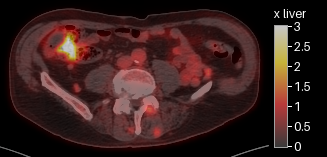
FDG PET/CT, axial slice; fused image.
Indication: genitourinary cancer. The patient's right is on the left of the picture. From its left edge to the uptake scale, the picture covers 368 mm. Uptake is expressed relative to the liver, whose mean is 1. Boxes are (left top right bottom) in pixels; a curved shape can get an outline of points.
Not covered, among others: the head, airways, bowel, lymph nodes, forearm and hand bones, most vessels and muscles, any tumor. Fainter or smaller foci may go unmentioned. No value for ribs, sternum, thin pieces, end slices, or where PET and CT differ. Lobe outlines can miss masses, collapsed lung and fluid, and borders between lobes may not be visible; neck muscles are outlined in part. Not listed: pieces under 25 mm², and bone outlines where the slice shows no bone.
Lower abdomen, at the iliac crests.
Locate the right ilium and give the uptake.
Outline 43,72 59,88 84,104 91,118 84,118 67,101 44,86 41,75; mean uptake 0.5 times the liver's.
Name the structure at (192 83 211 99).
Left ilium.
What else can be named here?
Aorta: (131 48 145 62); mean uptake 0.8 times the liver's
Left psoas: (153 61 179 90); mean uptake 0.2 times the liver's
Vertebrae (parts of two levels): (115 69 155 98) and (144 96 157 107) and (113 99 128 112) and outline 149,100 153,104 153,107 150,103 146,104 145,110 140,115 139,132 136,133 134,112 139,110 144,105 145,101 and (117 103 129 113); mean uptake 0.6 times the liver's
Inferior vena cava: (116 55 131 66); mean uptake 0.7 times the liver's
Right psoas: (87 65 113 92); mean uptake 0.2 times the liver's
Right deep back muscles: (93 109 133 139); mean uptake 0.3 times the liver's
Right gluteus medius: (56 98 74 111)
Left deep back muscles: (144 103 186 136); mean uptake 0.3 times the liver's
Further areas of uptake in the abdomen or pelvis: (59 36 75 58); peak above 3 times the liver's mean, the top of the scale.